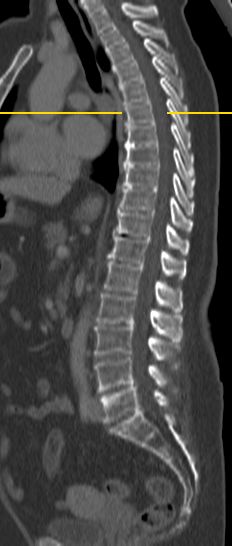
Sagittal CT along the spine; the yellow line, broken over the vertebra, marks the level of the next picture.
The line runs through the body of T6.
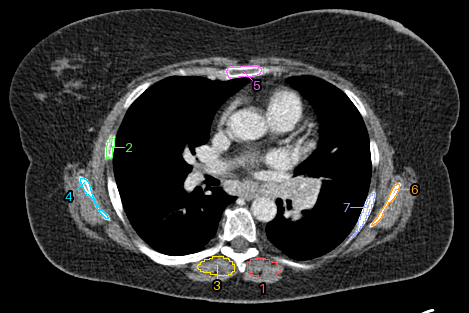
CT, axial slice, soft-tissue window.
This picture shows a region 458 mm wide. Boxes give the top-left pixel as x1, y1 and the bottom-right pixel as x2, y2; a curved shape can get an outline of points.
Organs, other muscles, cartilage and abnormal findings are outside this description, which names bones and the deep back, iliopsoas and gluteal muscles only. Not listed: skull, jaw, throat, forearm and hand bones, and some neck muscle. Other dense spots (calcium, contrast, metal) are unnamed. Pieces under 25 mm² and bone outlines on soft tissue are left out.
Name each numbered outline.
1: left deep back muscles
2: right 5th rib
3: right deep back muscles
4: right scapula
5: sternum
6: left scapula
7: left 6th rib
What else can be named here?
Part of T5: x1=238 y1=262 x2=245 y2=271
T6 vertebra: x1=226 y1=208 x2=254 y2=241 and x1=237 y1=258 x2=245 y2=263
Part of T7: x1=221 y1=247 x2=257 y2=260
Left 4th rib: x1=346 y1=90 x2=365 y2=115
Left 5th rib: x1=370 y1=142 x2=377 y2=164
Left 7th rib: x1=281 y1=260 x2=300 y2=266
Right 4th rib: x1=124 y1=84 x2=148 y2=107
Right 6th rib: x1=109 y1=181 x2=123 y2=221
Right 7th rib: outline 220,236 221,244 213,253 183,263 161,263 143,249 166,256 188,256 215,247 220,241